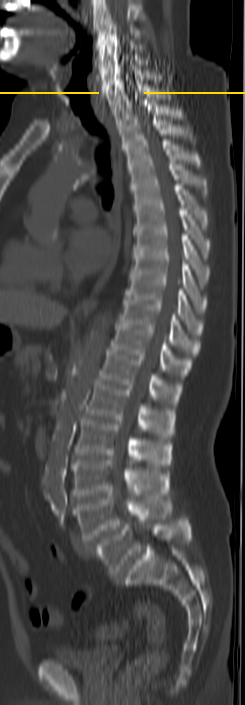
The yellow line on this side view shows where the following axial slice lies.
The slice is at C7.
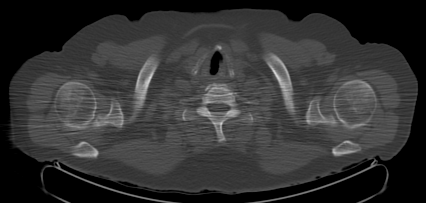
CT, axial slice, bone window.
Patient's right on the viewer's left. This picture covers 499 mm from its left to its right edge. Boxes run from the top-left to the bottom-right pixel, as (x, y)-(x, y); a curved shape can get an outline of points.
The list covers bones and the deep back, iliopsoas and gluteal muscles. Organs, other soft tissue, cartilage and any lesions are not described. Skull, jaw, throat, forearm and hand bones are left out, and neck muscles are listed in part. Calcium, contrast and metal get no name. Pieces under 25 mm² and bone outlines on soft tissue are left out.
The C7 vertebra is at outline (208, 86) (223, 86) (234, 93) (234, 108) (239, 111) (221, 124) (224, 139) (220, 141) (211, 121) (196, 110) (204, 107) (210, 112) (225, 113) (231, 107) (222, 102) (203, 104) (200, 98) (189, 99) (205, 94). Part of T1: (182, 110)-(194, 120) and (246, 114)-(251, 120). Left clavicle at outline (269, 54) (276, 56) (287, 71) (296, 106) (295, 114) (289, 113) (285, 106) (279, 82) (266, 59). Right clavicle: outline (150, 58) (154, 60) (155, 67) (143, 105) (136, 117) (125, 123) (133, 111) (139, 74). The left humerus is at (332, 79)-(376, 131). Right humerus: (55, 81)-(97, 130). Left scapula at (304, 98)-(338, 127) and (332, 140)-(360, 154). Right scapula: (90, 98)-(124, 128) and (71, 141)-(97, 156). Left deep back muscles (part) at (226, 121)-(249, 144). Right deep back muscles (part): (186, 120)-(211, 144).